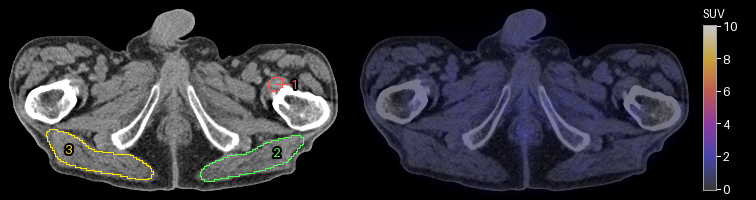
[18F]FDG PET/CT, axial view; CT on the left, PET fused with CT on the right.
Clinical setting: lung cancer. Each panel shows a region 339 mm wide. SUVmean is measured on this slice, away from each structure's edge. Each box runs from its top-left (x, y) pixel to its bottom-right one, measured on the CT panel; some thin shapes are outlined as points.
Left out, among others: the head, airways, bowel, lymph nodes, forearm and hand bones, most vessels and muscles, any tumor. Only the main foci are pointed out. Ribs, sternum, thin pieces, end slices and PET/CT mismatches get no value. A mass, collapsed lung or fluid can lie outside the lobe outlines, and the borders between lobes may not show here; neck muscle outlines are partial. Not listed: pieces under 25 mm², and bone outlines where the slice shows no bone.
Pelvis.
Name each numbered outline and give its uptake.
1: left iliopsoas muscle
2: left gluteus maximus, mean SUV 0.5
3: right gluteus maximus, mean SUV 0.5
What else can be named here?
Right iliopsoas muscle: (69, 77) to (80, 87)
Left ischiopubic ramus and ischium: outline (187, 85) (193, 88) (205, 113) (218, 126) (237, 135) (237, 144) (233, 148) (221, 150) (206, 136) (187, 96); mean SUV 0.7
Right ischiopubic ramus and ischium: outline (157, 83) (156, 104) (142, 131) (128, 147) (118, 148) (112, 141) (112, 134) (134, 121); mean SUV 0.5
Left femur: (273, 86) to (329, 130); mean SUV 0.3
Right femur: (23, 80) to (76, 124); mean SUV 0.4